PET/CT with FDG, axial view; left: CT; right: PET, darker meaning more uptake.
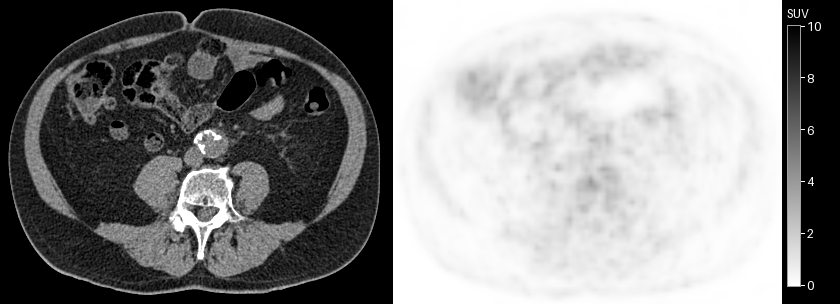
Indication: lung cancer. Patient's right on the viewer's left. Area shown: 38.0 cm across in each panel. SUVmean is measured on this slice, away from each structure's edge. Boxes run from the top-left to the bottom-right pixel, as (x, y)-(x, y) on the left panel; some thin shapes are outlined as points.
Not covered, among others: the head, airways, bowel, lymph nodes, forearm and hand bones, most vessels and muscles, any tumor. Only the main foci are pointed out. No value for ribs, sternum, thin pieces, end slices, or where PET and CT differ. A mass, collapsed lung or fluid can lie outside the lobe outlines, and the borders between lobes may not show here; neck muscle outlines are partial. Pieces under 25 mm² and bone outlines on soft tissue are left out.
The slice passes through the abdomen.
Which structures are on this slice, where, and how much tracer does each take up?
Structures:
- Aorta: (201, 133)-(225, 155)
- Inferior vena cava: (184, 150)-(202, 166); SUVmean 1.8
- Left deep back muscles: (209, 225)-(273, 274); SUVmean 0.8
- Right deep back muscles: (129, 225)-(194, 272); SUVmean 1.0
- Left psoas: (237, 162)-(266, 210); SUVmean 0.8
- Right psoas: (138, 156)-(179, 207); SUVmean 1.2
- Vertebrae (parts of two levels): (170, 168)-(243, 258) and (174, 218)-(179, 227); SUVmean 2.1